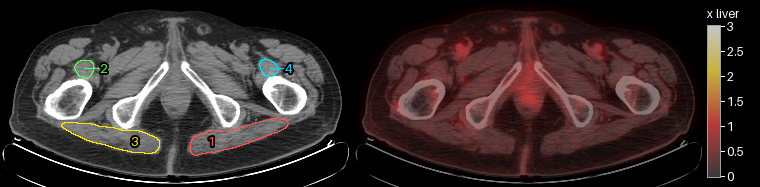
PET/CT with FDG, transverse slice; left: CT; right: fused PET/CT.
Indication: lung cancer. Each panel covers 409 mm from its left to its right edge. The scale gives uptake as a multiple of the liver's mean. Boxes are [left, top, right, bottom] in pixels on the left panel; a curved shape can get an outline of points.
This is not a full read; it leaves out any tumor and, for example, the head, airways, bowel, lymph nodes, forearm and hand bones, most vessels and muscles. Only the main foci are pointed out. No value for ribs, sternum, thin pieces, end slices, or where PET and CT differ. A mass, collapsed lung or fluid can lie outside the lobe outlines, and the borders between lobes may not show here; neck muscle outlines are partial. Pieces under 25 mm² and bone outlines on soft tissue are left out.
Pelvic level.
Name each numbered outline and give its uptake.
1: left gluteus maximus, mean uptake 0.3 times the liver's
2: right iliopsoas, mean uptake 0.4 times the liver's
3: right gluteus maximus, mean uptake 0.3 times the liver's
4: left iliopsoas, mean uptake 0.3 times the liver's
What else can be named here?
Left ischium and pubic bone: outline 182,61 189,65 212,93 227,96 238,104 238,117 231,126 222,125 213,105 181,69; mean uptake 0.3 times the liver's
Right ischium and pubic bone: outline 164,62 168,64 167,70 140,103 133,124 123,128 113,117 113,106 122,99 137,95; mean uptake 0.3 times the liver's
Left femur: [262, 76, 306, 115]; mean uptake 0.3 times the liver's
Right femur: [45, 78, 91, 119]; mean uptake 0.3 times the liver's